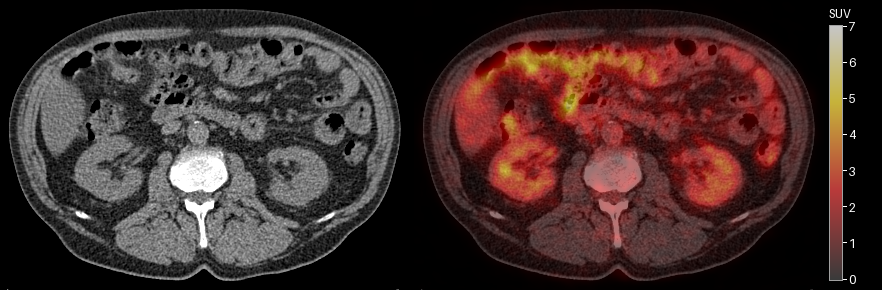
[18F]FDG PET/CT, transverse slice; left: CT; right: fused PET/CT.
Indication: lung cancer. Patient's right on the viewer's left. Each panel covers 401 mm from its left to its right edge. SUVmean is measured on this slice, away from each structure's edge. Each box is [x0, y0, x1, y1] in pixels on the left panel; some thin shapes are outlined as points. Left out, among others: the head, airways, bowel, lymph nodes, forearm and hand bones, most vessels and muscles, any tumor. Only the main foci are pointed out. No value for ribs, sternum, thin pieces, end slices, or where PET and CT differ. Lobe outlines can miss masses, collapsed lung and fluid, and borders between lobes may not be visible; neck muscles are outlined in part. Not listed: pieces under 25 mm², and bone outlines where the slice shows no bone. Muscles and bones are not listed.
Abdominal level.
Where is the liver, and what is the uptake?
At [41, 74, 84, 153]; SUVmean 2.3.
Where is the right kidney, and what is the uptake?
At [74, 136, 141, 200]; SUVmean 3.0.
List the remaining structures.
Left kidney: [268, 147, 327, 204]; SUVmean 2.8
Aorta: [187, 121, 207, 143]; SUVmean 1.8
Inferior vena cava: [162, 121, 180, 133]
On PET there is increased uptake at [86, 164, 95, 175], in or next to the right kidney (peak SUV 4.9 in this picture).
Further areas of uptake in the abdomen or pelvis: [103, 53, 173, 76], [149, 87, 162, 112], [92, 118, 98, 127] and [179, 53, 184, 60]; highest among them: peak SUV 5.7 in this picture.